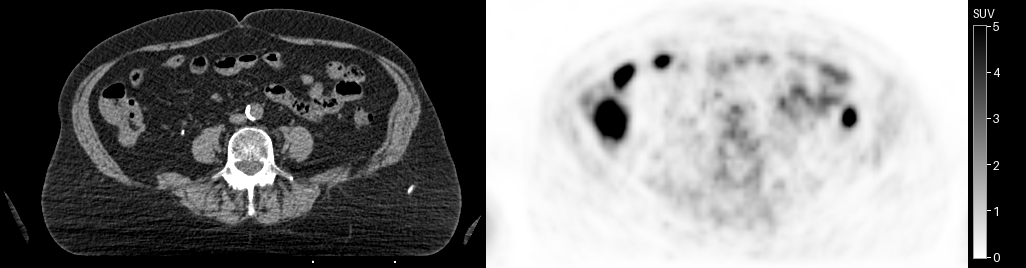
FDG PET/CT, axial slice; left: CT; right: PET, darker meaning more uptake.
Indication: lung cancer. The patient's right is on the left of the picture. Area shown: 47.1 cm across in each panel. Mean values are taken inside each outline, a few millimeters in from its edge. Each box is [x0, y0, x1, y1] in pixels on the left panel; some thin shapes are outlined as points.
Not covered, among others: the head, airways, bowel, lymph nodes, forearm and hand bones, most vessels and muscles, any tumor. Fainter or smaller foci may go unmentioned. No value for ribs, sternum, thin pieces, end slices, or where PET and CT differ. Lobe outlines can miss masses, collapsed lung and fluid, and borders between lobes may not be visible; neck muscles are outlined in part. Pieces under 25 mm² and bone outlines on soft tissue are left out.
Abdominal level.
Outlined structures:
Aorta: [246, 103, 262, 119]
IVC: [229, 114, 245, 124]
Left paraspinal muscles: [257, 181, 314, 222]; mean SUV 1.0
Right paraspinal muscles: [182, 183, 245, 222]; mean SUV 1.0
Left psoas muscle: [283, 126, 311, 159]; mean SUV 1.0
Right psoas muscle: [195, 128, 221, 162]; mean SUV 0.9
Vertebrae (parts of two levels): outline 245,128 266,133 275,166 291,177 276,174 270,182 256,181 251,192 251,214 248,189 243,182 241,180 233,187 223,176 214,176 224,169 229,159 231,137 and [237, 181, 242, 188]; mean SUV 1.8
There is increased uptake outside the named organs at [109, 100, 139, 138], [128, 65, 147, 87], [357, 109, 369, 125] and [169, 56, 182, 66] (highest among them: peak above the display maximum of SUV 5).